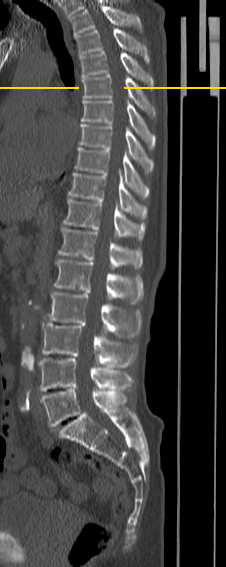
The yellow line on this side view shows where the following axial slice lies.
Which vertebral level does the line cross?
The line runs through the body of T6.
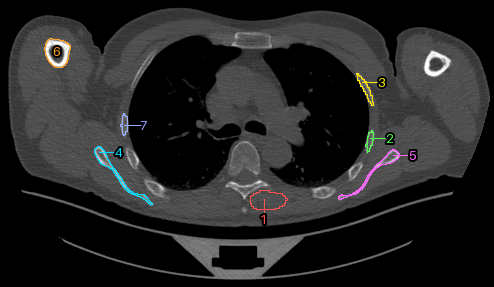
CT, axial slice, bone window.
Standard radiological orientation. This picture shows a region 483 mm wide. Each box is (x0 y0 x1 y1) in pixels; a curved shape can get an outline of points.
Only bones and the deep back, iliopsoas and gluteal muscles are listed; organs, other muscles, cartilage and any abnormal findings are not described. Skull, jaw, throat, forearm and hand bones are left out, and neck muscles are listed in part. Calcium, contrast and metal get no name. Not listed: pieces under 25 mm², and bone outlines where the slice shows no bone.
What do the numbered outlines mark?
1: left deep back muscles
2: left 4th rib
3: left 3rd rib
4: right scapula
5: left scapula
6: right humerus
7: right 4th rib
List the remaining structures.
T6 vertebra: (230 141 259 174) and outline 259,179 264,181 267,186 259,186 244,198 236,189 225,186 230,181 245,186 246,184 255,183
Left 5th rib: (348 163 361 180)
Left 6th rib: (313 187 335 198)
Right 3rd rib: (131 52 155 88)
Right 5th rib: (126 149 138 169)
Right 6th rib: (145 179 167 198)
Sternum: (230 32 272 48)
Left humerus: (423 50 450 77)
Right deep back muscles: (206 190 239 209)